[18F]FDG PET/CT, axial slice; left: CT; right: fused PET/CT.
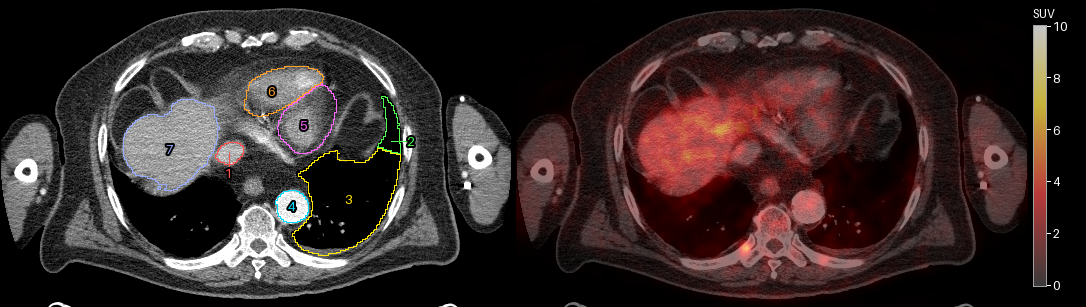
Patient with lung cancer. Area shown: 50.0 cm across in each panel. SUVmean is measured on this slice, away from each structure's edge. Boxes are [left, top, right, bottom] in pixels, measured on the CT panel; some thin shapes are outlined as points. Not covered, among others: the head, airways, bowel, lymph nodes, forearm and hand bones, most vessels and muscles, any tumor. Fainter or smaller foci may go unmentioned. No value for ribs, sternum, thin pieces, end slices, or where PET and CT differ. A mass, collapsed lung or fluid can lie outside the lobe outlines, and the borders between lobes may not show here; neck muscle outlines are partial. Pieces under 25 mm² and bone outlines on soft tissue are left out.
Level of the lung bases and upper abdomen.
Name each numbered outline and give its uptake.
1: inferior vena cava, SUVmean 1.9, below the liver
2: left upper lobe
3: left lower lobe, SUVmean 0.8, well below the liver
4: aorta, SUVmean 2.3, below the liver
5: myocardium, SUVmean 1.3, well below the liver
6: right ventricle, SUVmean 1.6, below the liver
7: liver, SUVmean 3.6
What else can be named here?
Right lower lobe: [111, 165, 239, 256]; SUVmean 0.8, well below the liver
Left deep back muscles: [263, 262, 313, 281]; SUVmean 1.0
Right deep back muscles: [204, 262, 251, 281]; SUVmean 1.0
Left humerus: [468, 145, 491, 169]; SUVmean 1.1
Right humerus: [15, 159, 37, 182]; SUVmean 1.1
Sternum: [241, 37, 261, 46]
Vertebrae (parts of two levels): [226, 206, 290, 266] and [252, 259, 265, 269]; SUVmean 2.1
Right ribs: [115, 62, 142, 92] and [98, 125, 105, 161] and [109, 188, 128, 229] and outline 236,234 238,245 216,264 178,269 166,261 211,256 222,250
Left ribs: [363, 59, 394, 95] and [403, 126, 411, 161] and [383, 188, 402, 230] and outline 279,235 298,253 344,262 332,267 298,262 277,245